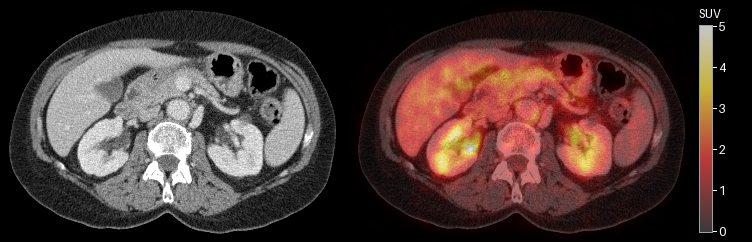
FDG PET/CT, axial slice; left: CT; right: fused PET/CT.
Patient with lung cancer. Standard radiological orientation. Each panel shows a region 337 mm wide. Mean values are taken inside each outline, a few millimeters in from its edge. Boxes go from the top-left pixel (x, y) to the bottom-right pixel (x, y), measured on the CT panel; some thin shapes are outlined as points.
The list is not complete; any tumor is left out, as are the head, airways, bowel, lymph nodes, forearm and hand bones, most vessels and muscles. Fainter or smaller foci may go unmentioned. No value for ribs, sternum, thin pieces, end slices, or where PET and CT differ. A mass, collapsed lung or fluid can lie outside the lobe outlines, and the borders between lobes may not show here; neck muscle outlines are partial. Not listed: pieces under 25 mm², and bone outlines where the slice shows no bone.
Abdomen.
The gallbladder is at (95, 78) to (122, 102), SUVmean about 2.3. The left kidney is at (208, 120) to (262, 176), SUVmean about 2.4. Right kidney (78, 118) to (128, 176): SUVmean about 2.8. Liver outline (112, 49) (148, 49) (177, 57) (180, 62) (168, 68) (137, 65) (107, 82) (98, 83) (94, 88) (110, 101) (110, 108) (83, 130) (66, 156) (60, 156) (47, 137) (49, 101) (67, 73) (97, 53): SUVmean about 1.9. The pancreas is at (137, 69) to (219, 106), SUVmean about 2.2. Spleen at (265, 89) to (304, 166). Stomach, (206, 53) to (243, 94) and (141, 69) to (167, 85), SUVmean about 1.4. Aorta (166, 100) to (188, 119): SUVmean about 1.7. The inferior vena cava is at (140, 106) to (159, 120). Left deep back muscles, (177, 177) to (233, 213), SUVmean about 0.6. Right deep back muscles, (98, 178) to (159, 209), SUVmean about 0.6. The left psoas is at (194, 133) to (208, 168). Right psoas: (129, 133) to (143, 163). The vertebrae (parts of two levels) are at (148, 123) to (191, 157) and (178, 160) to (191, 182) and (143, 161) to (157, 179) and (151, 170) to (173, 202) and (172, 170) to (185, 183), SUVmean about 1.6. Left rib: (305, 133) to (311, 145).
Increased uptake in or close to the right kidney lies at (91, 156) to (94, 167), (100, 129) to (109, 141) and (116, 143) to (126, 152); brightest of these: peak over SUV 5, where the scale ends.